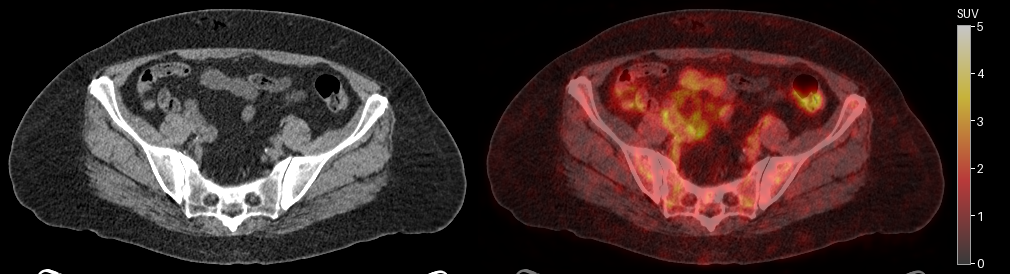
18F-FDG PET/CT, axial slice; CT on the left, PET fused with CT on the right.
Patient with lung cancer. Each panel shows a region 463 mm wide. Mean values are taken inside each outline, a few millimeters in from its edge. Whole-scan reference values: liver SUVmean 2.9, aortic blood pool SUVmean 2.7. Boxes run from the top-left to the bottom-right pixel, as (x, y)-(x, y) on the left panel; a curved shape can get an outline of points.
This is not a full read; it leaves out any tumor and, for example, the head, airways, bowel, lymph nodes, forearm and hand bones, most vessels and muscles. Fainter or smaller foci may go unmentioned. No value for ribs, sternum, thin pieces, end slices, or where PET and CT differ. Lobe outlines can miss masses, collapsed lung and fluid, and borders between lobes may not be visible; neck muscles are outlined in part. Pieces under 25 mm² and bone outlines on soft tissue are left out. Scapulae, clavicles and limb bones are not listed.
Pelvic level.
Anatomy and uptake:
Left iliac artery: (281, 115)-(295, 121)
Left iliac vein: (273, 136)-(283, 149)
Right iliac vein: (191, 121)-(201, 132)
Left deep back muscles: (245, 219)-(263, 232)
Right deep back muscles: (199, 216)-(226, 234); SUVmean about 0.9
Left gluteus maximus: outline (373, 178) (380, 178) (383, 183) (369, 200) (298, 228) (281, 228) (288, 216) (314, 201); SUVmean about 0.7
Right gluteus maximus: outline (88, 159) (103, 165) (147, 195) (177, 205) (184, 228) (168, 228) (99, 194) (85, 172); SUVmean about 0.6
Left gluteus medius: outline (384, 116) (390, 122) (386, 160) (366, 174) (356, 175) (324, 191) (311, 192) (314, 182) (327, 168) (363, 144); SUVmean about 0.8
Right gluteus medius: (84, 105)-(153, 183); SUVmean about 0.8
Right gluteus minimus: (108, 118)-(118, 129)
Left iliopsoas: (282, 105)-(361, 154); SUVmean about 1.1
Right iliopsoas: (119, 102)-(190, 146); SUVmean about 1.2
Left hip bone: outline (375, 93) (386, 98) (386, 107) (377, 120) (357, 140) (342, 147) (321, 165) (298, 200) (286, 209) (282, 207) (282, 184) (291, 159) (320, 155) (352, 135) (367, 99); SUVmean about 1.6
Right hip bone: outline (101, 76) (112, 81) (118, 111) (133, 131) (151, 145) (170, 148) (180, 155) (183, 167) (180, 201) (174, 200) (161, 186) (142, 145) (113, 120) (104, 104) (90, 91) (91, 82); SUVmean about 1.6
Sacrum: (181, 156)-(287, 231); SUVmean about 1.8